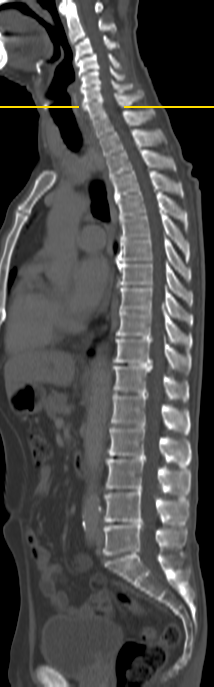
The yellow line on this side view shows where the following axial slice lies.
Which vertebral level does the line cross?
Level: C7.
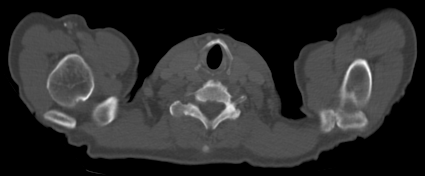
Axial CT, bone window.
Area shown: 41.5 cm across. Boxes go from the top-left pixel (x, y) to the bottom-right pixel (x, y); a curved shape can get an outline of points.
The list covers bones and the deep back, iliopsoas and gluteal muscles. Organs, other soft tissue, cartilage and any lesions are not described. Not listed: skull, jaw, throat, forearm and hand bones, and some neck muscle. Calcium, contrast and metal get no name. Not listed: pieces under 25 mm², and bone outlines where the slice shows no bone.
[{"structure": "C7 vertebra", "location": "(187, 80) to (246, 128)"}, {"structure": "part of T1", "location": "(170, 101) to (198, 115)"}, {"structure": "left clavicle", "location": "(317, 109) to (335, 131)"}, {"structure": "right clavicle", "location": "(90, 97) to (118, 124)"}, {"structure": "left humerus", "location": "(337, 57) to (371, 109)"}, {"structure": "right humerus", "location": "(46, 53) to (94, 108)"}, {"structure": "left scapula", "location": "(334, 107) to (367, 130)"}, {"structure": "right scapula", "location": "(44, 109) to (75, 128)"}, {"structure": "left deep back muscles (part)", "location": "(216, 123) to (242, 145)"}, {"structure": "right deep back muscles (part)", "location": "(173, 118) to (202, 143)"}]